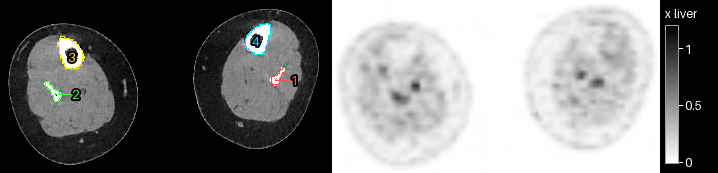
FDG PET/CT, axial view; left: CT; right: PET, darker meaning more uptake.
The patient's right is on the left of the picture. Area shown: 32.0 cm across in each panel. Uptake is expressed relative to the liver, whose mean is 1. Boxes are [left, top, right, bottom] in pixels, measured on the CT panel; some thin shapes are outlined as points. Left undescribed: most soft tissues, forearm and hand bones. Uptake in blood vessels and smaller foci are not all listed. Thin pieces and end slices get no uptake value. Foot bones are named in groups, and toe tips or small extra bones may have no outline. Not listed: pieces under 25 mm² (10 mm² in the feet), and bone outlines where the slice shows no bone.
Lower legs.
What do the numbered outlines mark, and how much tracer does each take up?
1: left fibula
2: right fibula
3: right tibia, mean uptake 0.1 times the liver's
4: left tibia, mean uptake 0.1 times the liver's